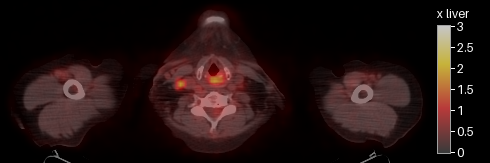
[18F]FDG PET/CT, axial slice; PET fused with CT.
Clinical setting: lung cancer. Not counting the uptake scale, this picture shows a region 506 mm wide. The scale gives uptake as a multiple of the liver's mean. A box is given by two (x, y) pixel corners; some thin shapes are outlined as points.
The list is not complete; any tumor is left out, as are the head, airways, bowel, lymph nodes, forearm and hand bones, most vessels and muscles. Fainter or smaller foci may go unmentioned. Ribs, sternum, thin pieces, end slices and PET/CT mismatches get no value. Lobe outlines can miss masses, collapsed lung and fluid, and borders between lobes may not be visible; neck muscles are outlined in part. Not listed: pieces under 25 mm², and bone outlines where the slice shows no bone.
Lower neck.
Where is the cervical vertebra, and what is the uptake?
Outline (211, 92) (222, 96) (231, 93) (230, 98) (235, 105) (235, 111) (222, 116) (212, 130) (211, 122) (202, 115) (194, 114) (191, 111) (195, 107) (193, 105) (188, 106) (195, 102) (195, 95) (203, 98); about 0.6 x liver.
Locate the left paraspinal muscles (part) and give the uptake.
At (219, 117)-(238, 133); about 0.3 x liver.
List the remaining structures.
Right paraspinal muscles (part): (185, 117)-(206, 132); about 0.3 x liver
Right humerus: (63, 80)-(83, 99); about 0.3 x liver
Left humerus: (352, 85)-(373, 103); about 0.2 x liver
There is a focus of increased uptake in the lower neck, right of the midline, in front of the spine (up to 1.9 x liver), at (178, 81)-(183, 87). Focal uptake in the lower neck, near the midline, in front of the spine, at (210, 76)-(221, 82): up to 1.8 x liver.